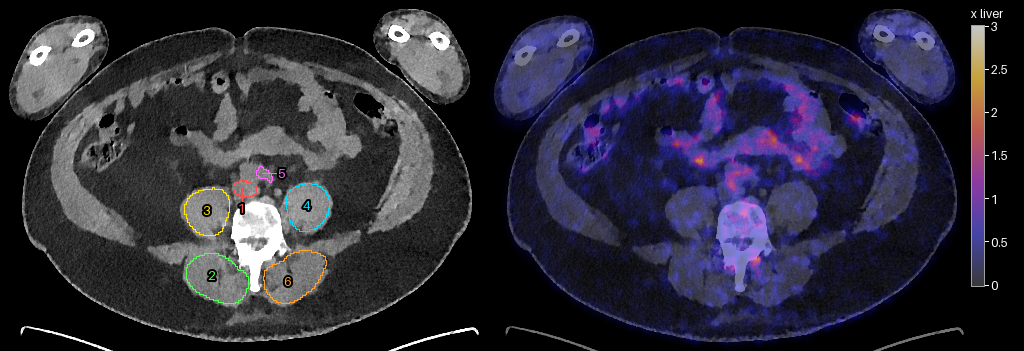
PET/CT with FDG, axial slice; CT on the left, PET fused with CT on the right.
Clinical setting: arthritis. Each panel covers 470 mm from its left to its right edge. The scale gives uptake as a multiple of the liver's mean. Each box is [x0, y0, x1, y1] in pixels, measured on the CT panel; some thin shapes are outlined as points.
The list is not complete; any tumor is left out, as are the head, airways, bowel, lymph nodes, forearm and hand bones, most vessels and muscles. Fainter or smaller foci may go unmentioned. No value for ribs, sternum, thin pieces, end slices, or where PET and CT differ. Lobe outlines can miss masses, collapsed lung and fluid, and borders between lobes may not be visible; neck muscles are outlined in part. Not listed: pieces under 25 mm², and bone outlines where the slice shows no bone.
Abdominal level.
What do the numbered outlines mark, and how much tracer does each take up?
1: inferior vena cava, mean uptake 0.8 times the liver's
2: right deep back muscles, mean uptake 0.3 times the liver's
3: right psoas, mean uptake 0.3 times the liver's
4: left psoas, mean uptake 0.2 times the liver's
5: left common iliac artery
6: left deep back muscles, mean uptake 0.3 times the liver's
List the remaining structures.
Vertebra: [230, 201, 289, 291]; mean uptake 0.7 times the liver's